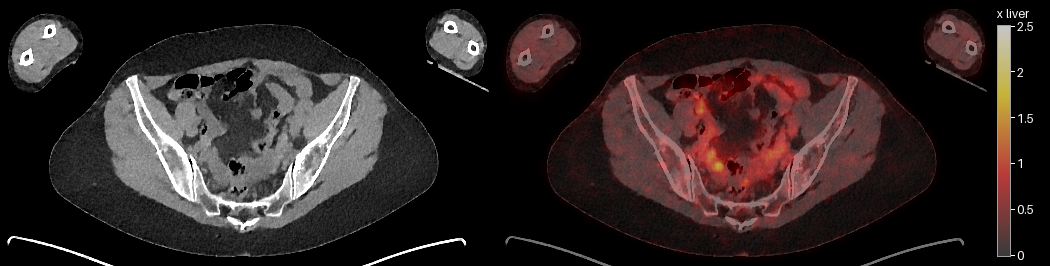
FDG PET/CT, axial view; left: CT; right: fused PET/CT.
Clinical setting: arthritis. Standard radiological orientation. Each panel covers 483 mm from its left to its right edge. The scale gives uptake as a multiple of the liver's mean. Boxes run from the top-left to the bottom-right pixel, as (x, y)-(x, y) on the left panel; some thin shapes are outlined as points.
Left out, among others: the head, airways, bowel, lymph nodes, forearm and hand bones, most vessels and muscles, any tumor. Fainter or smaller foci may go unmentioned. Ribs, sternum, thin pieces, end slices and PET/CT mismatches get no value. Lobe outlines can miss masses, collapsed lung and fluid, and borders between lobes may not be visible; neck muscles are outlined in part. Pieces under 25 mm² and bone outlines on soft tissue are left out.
The slice passes through the pelvis.
Left iliac vein: (288, 125)-(299, 136). Right iliac vein: (188, 126)-(196, 136). Left gluteus maximus, outline (370, 157) (373, 164) (369, 172) (331, 193) (302, 215) (293, 219) (286, 216) (290, 208) (325, 180), mean uptake 0.2 times the liver's. Right gluteus maximus, outline (116, 157) (177, 196) (195, 203) (204, 218) (186, 215) (129, 184) (114, 170) (111, 162), mean uptake 0.2 times the liver's. Left gluteus medius, outline (371, 94) (379, 100) (382, 108) (375, 144) (329, 175) (322, 176) (337, 149) (359, 127), mean uptake 0.2 times the liver's. The right gluteus medius is at outline (111, 100) (118, 105) (128, 130) (158, 160) (165, 178) (151, 175) (109, 147) (105, 109), mean uptake 0.2 times the liver's. The left gluteus minimus is at outline (359, 86) (367, 89) (367, 101) (361, 118) (352, 133) (338, 147) (334, 147) (350, 119) (354, 93), mean uptake 0.2 times the liver's. Right gluteus minimus, outline (123, 91) (128, 94) (133, 116) (152, 148) (146, 147) (126, 124) (120, 107) (120, 94), mean uptake 0.2 times the liver's. Left iliopsoas, (290, 82)-(347, 138), mean uptake 0.2 times the liver's. The right iliopsoas is at (143, 94)-(196, 139), mean uptake 0.3 times the liver's. Left ilium outline (350, 76) (357, 76) (359, 83) (349, 102) (348, 121) (332, 144) (316, 180) (299, 197) (294, 197) (292, 170) (295, 161) (304, 147) (319, 136) (337, 114) (349, 87): mean uptake 0.3 times the liver's. Right ilium outline (132, 75) (136, 76) (137, 87) (151, 117) (187, 155) (193, 190) (190, 198) (175, 189) (154, 144) (138, 123) (134, 99) (126, 83): mean uptake 0.4 times the liver's. The sacrum is at outline (289, 170) (293, 198) (283, 207) (280, 216) (264, 215) (269, 206) (264, 203) (256, 208) (259, 220) (248, 229) (240, 230) (226, 220) (231, 208) (224, 202) (259, 204) (271, 199) (283, 186) and (194, 162)-(219, 216), mean uptake 0.4 times the liver's.